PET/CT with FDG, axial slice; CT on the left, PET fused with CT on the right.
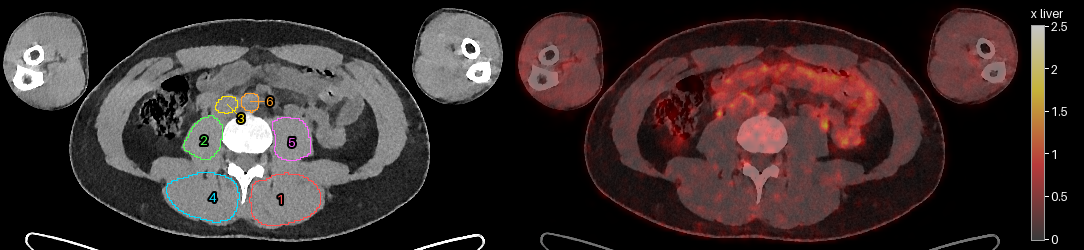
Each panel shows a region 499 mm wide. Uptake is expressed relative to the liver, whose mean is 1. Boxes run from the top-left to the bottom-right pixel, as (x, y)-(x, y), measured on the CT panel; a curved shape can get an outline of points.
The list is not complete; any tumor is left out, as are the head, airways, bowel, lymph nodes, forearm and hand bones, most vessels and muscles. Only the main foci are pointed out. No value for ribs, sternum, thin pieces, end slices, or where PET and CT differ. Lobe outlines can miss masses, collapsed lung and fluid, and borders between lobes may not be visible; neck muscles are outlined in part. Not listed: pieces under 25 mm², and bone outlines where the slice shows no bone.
The slice passes through the abdomen.
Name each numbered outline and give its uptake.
1: left deep back muscles, mean uptake 0.2 times the liver's
2: right psoas, mean uptake 0.2 times the liver's
3: inferior vena cava, mean uptake 0.6 times the liver's
4: right deep back muscles, mean uptake 0.2 times the liver's
5: left psoas, mean uptake 0.2 times the liver's
6: aorta, mean uptake 0.6 times the liver's
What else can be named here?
Vertebra: (221, 116)-(272, 153) and outline (230, 165) (238, 168) (244, 177) (256, 166) (260, 166) (263, 170) (261, 178) (255, 176) (246, 186) (243, 205) (241, 205) (241, 186) (238, 180) (227, 172)